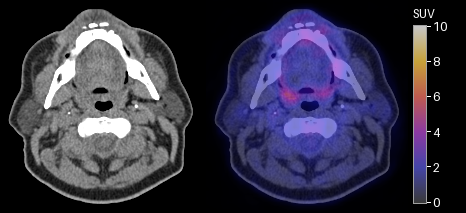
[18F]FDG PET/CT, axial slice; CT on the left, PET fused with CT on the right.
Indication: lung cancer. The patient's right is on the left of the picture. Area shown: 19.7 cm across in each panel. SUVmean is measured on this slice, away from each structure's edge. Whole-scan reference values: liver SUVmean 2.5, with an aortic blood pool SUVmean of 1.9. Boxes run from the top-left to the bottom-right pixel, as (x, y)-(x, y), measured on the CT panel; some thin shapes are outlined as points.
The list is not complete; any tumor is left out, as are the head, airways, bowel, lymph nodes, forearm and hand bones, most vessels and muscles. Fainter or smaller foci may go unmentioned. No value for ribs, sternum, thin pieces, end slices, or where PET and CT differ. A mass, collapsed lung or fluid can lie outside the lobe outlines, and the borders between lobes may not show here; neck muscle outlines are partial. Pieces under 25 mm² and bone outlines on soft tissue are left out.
Level of the upper cervical spine.
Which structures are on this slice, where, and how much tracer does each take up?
Cervical vertebrae (parts of two levels), (81, 116)-(129, 137) and (78, 124)-(83, 135), SUVmean 2.4.
Focal uptake at the level of the upper neck, right of the midline, in front of the spine, at (75, 88)-(91, 101): peak SUV 5.0 in this picture. There is a focus of increased uptake at the level of the upper neck, left of the midline, in front of the spine (peak SUV 4.1 in this picture), at (111, 88)-(124, 96).